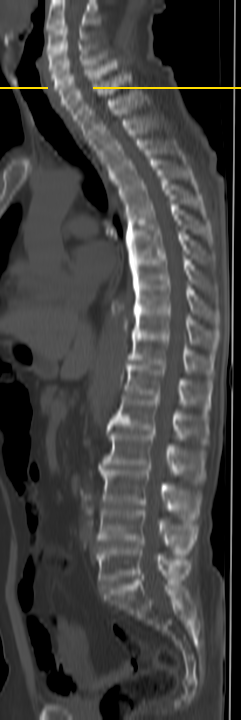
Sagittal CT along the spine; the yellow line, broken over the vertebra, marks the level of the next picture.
Level: C6.
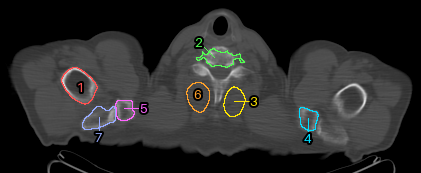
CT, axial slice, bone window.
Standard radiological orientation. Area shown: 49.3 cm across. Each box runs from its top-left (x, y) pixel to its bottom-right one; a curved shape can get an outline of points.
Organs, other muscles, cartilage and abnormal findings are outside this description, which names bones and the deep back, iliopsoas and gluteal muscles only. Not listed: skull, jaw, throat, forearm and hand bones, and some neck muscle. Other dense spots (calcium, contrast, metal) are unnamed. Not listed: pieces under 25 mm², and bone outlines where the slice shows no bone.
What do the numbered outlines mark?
1: right humerus
2: C6 vertebra
3: left deep back muscles (part)
4: left clavicle
5: right clavicle
6: right deep back muscles (part)
7: right scapula
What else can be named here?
Part of C5: (214, 47) to (226, 51)
Part of C7: outline (198, 63) (207, 68) (216, 80) (225, 79) (239, 66) (252, 73) (240, 77) (232, 76) (220, 100) (214, 104) (215, 94) (209, 76) (197, 74) (191, 67)
Left humerus: (332, 83) to (366, 119)
Left scapula: (316, 118) to (347, 143)